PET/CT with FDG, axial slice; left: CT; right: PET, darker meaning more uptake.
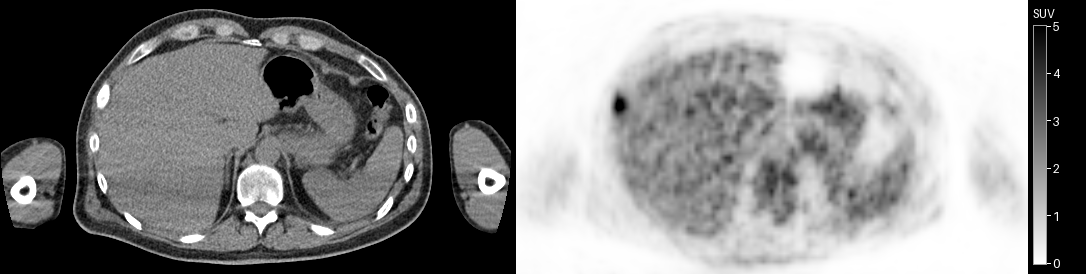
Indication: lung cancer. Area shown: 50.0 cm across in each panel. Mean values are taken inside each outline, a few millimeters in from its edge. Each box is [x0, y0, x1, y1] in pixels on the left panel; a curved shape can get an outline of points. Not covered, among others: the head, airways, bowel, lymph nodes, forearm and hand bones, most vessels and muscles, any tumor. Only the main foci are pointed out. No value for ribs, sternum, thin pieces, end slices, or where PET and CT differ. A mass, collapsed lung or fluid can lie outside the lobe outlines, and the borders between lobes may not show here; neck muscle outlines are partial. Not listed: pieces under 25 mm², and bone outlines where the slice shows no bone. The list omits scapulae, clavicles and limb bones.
Abdominal level.
[{"structure": "right adrenal gland", "location": "[224, 154, 231, 184]"}, {"structure": "liver", "location": "[100, 42, 279, 232]", "uptake": "SUVmean 2.2"}, {"structure": "spleen", "location": "[303, 127, 402, 221]", "uptake": "SUVmean 2.4, similar to the liver"}, {"structure": "stomach", "location": "[260, 54, 354, 164]", "uptake": "SUVmean 1.7; in or next to it: peak SUV 4.0 in this picture"}, {"structure": "aorta", "location": "[255, 141, 279, 164]", "uptake": "SUVmean 2.0, similar to the liver"}, {"structure": "inferior vena cava", "location": "[228, 142, 236, 149]"}, {"structure": "left deep back muscles", "location": "[266, 221, 319, 247]", "uptake": "SUVmean 0.8"}, {"structure": "right deep back muscles", "location": "[209, 222, 256, 247]", "uptake": "SUVmean 0.9"}, {"structure": "vertebra", "location": "[237, 165, 282, 204] and [244, 213, 276, 234]", "uptake": "SUVmean 3.0"}, {"structure": "right ribs", "location": "[131, 45, 150, 61] and [98, 85, 108, 106] and [91, 134, 97, 150] and [97, 173, 105, 192] and [124, 213, 140, 229] and [180, 236, 202, 241]"}, {"structure": "left ribs", "location": "[359, 56, 385, 80] and [406, 104, 414, 121] and [408, 136, 414, 152] and [405, 164, 413, 180] and [377, 198, 391, 218] and [311, 224, 334, 234]"}]
A focus of increased uptake lies at the edge of a right rib, at [99, 97, 109, 112]; peak above SUV 5, the top of the scale.